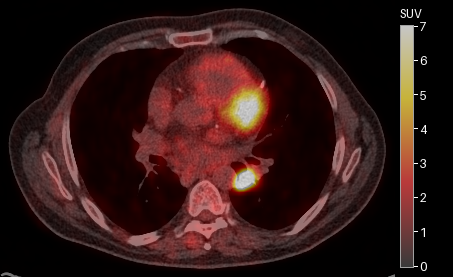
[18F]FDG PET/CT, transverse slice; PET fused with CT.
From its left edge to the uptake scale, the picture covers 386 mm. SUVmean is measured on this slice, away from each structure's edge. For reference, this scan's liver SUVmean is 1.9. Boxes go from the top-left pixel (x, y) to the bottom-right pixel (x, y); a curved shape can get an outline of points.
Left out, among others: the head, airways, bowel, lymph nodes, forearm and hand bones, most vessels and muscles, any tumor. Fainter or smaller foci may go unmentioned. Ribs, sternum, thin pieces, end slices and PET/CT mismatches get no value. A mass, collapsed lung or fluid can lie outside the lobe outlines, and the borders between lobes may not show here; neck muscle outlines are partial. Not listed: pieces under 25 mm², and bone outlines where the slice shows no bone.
The slice passes through the chest.
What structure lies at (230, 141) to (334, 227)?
Left lower lobe, SUVmean 0.4, well below the liver.
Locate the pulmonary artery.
At (139, 144) to (161, 158).
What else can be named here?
Left upper lobe: (224, 39) to (334, 157); SUVmean 0.5, well below the liver
Right ribs: outline (67, 119) (78, 186) (71, 177) (65, 160) (62, 136) and (82, 199) to (110, 231) and (130, 232) to (160, 244)
Right deep back muscles: (159, 233) to (201, 252); SUVmean 1.5
Right middle lobe: outline (173, 50) (180, 50) (180, 54) (158, 71) (147, 91) (146, 120) (141, 129) (133, 133) (137, 149) (131, 160) (127, 150) (108, 129) (108, 119) (119, 107) (122, 87) (136, 64); SUVmean 0.4, well below the liver
Left deep back muscles: (213, 230) to (257, 249); SUVmean 1.0
Vertebrae (parts of two levels): (188, 181) to (223, 215) and (174, 221) to (226, 237) and (205, 242) to (209, 249); SUVmean 1.8
Right atrium: (147, 84) to (170, 118); SUVmean 1.5, below the liver
Right upper lobe: outline (136, 50) (172, 50) (135, 64) (121, 87) (118, 107) (107, 119) (107, 129) (126, 150) (130, 160) (81, 174) (70, 135) (71, 111) (77, 95) (102, 62) (111, 56); SUVmean 0.3, well below the liver
Right ventricle: (184, 55) to (250, 104); SUVmean 1.8, similar to the liver
Right lower lobe: (82, 161) to (186, 234); SUVmean 0.5, well below the liver
Myocardium: (222, 87) to (263, 127); above SUV 7, the top of the scale
Left atrium: (188, 145) to (204, 160)
Aorta: (173, 98) to (210, 126) and (213, 165) to (237, 189); SUVmean 1.5, below the liver
Sternum: (172, 29) to (212, 46)
Right scapula: outline (44, 153) (47, 153) (55, 162) (61, 182) (71, 198) (65, 197) (60, 191) (44, 163)
Left ribs: (319, 75) to (335, 110) and (333, 138) to (343, 174) and outline (325, 196) (317, 214) (301, 229) (294, 234) (282, 235) (290, 232) (295, 227) (296, 222) and (225, 205) to (235, 223)
Left scapula: (343, 149) to (359, 180)
A focus of increased uptake lies in the left lung field, in or next to the left lower lobe, at (233, 165) to (260, 192); peak above SUV 7, the top of the scale.